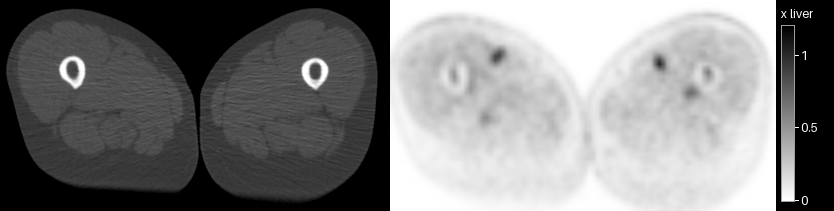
[18F]FDG PET/CT, axial slice (bone window); left: CT; right: PET, darker meaning more uptake.
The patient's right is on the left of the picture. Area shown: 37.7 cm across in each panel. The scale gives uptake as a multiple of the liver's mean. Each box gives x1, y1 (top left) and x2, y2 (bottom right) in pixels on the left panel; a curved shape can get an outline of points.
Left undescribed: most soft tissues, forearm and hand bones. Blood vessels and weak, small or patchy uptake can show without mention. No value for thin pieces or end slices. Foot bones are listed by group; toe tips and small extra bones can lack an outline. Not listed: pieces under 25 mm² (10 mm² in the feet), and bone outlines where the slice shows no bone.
Thigh level.
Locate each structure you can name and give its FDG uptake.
[{"structure": "left femur", "location": "x1=301 y1=56 x2=328 y2=89", "uptake": "about 0.3 x liver"}, {"structure": "right femur", "location": "x1=58 y1=54 x2=86 y2=89", "uptake": "about 0.3 x liver"}]